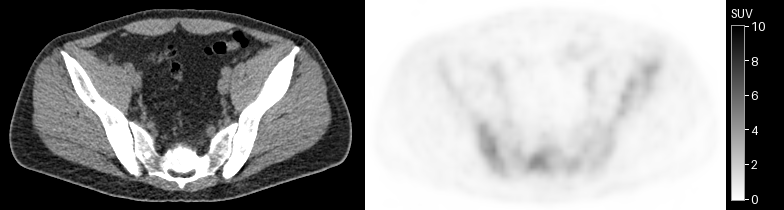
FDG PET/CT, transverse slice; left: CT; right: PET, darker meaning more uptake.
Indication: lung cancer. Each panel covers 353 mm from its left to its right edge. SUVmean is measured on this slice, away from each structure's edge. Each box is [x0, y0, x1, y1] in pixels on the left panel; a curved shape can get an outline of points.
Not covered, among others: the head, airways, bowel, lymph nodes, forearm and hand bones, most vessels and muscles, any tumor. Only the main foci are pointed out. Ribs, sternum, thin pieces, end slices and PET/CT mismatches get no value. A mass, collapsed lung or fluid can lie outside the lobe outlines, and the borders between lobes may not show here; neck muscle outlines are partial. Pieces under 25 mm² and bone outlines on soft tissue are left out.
Pelvic level.
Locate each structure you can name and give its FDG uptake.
The left iliac artery is at [221, 66, 230, 74]. Right iliac artery: [123, 62, 133, 71]. Left iliac vein: [218, 75, 228, 93]. Right iliac vein: [131, 71, 140, 87]. Left deep back muscles at [194, 179, 210, 187]. Right deep back muscles: [151, 177, 174, 188]. Left gluteus maximus outline 306,137 313,137 313,141 303,150 250,175 244,173 255,159 266,152: SUVmean 0.4. The right gluteus maximus is at outline 44,137 63,140 94,152 116,166 120,173 112,175 93,165 66,158 47,147, SUVmean 0.4. The left gluteus medius is at [255, 68, 325, 150], SUVmean 0.4. Right gluteus medius, [35, 69, 108, 150], SUVmean 0.4. Left gluteus minimus, outline 298,57 310,65 302,90 288,107 271,116 272,106 291,84 292,66, SUVmean 0.8. The right gluteus minimus is at outline 55,59 62,63 69,82 94,112 97,122 81,115 64,98 52,74, SUVmean 0.6. The left iliopsoas is at [226, 43, 288, 108], SUVmean 0.8. The right iliopsoas is at [72, 48, 131, 108], SUVmean 0.7. The left ilium is at outline 296,47 298,50 293,57 286,92 264,111 258,120 257,133 246,161 227,178 224,171 233,153 239,117 258,98 271,71, SUVmean 1.9. The right ilium is at outline 63,51 80,65 97,92 128,122 135,173 119,161 98,114 76,92, SUVmean 2.1. Sacrum, [130, 125, 235, 187], SUVmean 2.4.